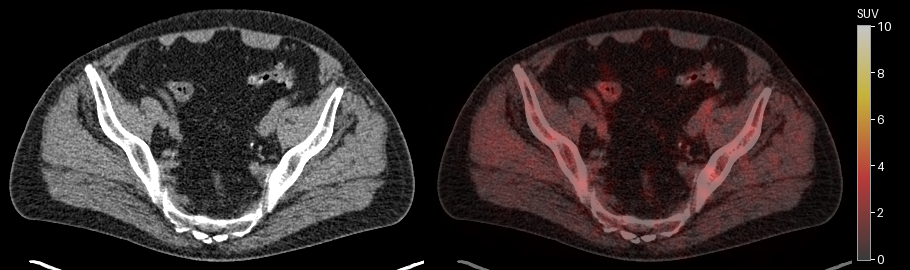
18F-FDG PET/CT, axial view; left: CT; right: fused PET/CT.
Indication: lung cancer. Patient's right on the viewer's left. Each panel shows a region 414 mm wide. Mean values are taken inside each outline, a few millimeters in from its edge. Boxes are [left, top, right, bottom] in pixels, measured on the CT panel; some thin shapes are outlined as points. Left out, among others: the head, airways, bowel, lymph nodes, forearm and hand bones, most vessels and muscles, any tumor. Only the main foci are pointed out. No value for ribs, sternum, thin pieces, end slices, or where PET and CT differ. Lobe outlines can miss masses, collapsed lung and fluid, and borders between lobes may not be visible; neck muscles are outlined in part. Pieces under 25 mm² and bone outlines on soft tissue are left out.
Pelvic level.
[{"structure": "left external iliac artery", "location": "[270, 98, 289, 117]"}, {"structure": "right external iliac artery", "location": "outline 158,90 162,90 171,98 174,106 174,116 178,123 177,134 170,132 172,112 163,98 159,96"}, {"structure": "left external iliac vein", "location": "[259, 112, 275, 136]"}, {"structure": "right external iliac vein", "location": "[159, 112, 168, 126]"}, {"structure": "left gluteus maximus", "location": "outline 364,180 375,184 374,194 365,205 313,220 260,245 250,242 256,230 309,195", "uptake": "SUVmean 0.8"}, {"structure": "right gluteus maximus", "location": "outline 46,169 75,173 123,190 158,212 168,224 171,237 159,239 140,226 105,211 61,199 47,186 44,180", "uptake": "SUVmean 0.7"}, {"structure": "left gluteus medius", "location": "[303, 106, 383, 186]", "uptake": "SUVmean 1.1"}, {"structure": "right gluteus medius", "location": "[44, 90, 134, 180]", "uptake": "SUVmean 1.2"}, {"structure": "left gluteus minimus", "location": "outline 343,97 359,101 359,109 339,145 322,159 312,162 332,136 338,104", "uptake": "SUVmean 0.9"}, {"structure": "right gluteus minimus", "location": "outline 81,81 88,84 98,123 121,150 120,154 96,139 82,119 78,96", "uptake": "SUVmean 0.6"}, {"structure": "left iliopsoas", "location": "[276, 84, 334, 145]", "uptake": "SUVmean 1.1"}, {"structure": "right iliopsoas", "location": "[106, 83, 160, 137]", "uptake": "SUVmean 1.0"}, {"structure": "left ilium", "location": "outline 338,87 343,91 335,109 328,142 306,161 294,182 277,198 271,209 267,209 270,175 284,155 315,128", "uptake": "SUVmean 1.9"}, {"structure": "right ilium", "location": "outline 89,64 103,84 115,117 148,146 157,166 158,188 162,192 160,199 152,199 127,153 107,136 99,123 95,93 86,72", "uptake": "SUVmean 1.7"}, {"structure": "sacrum", "location": "outline 164,192 174,208 189,217 237,220 259,207 262,216 242,236 228,232 226,239 204,242 195,237 194,227 176,231 175,224 164,213", "uptake": "SUVmean 1.1"}]